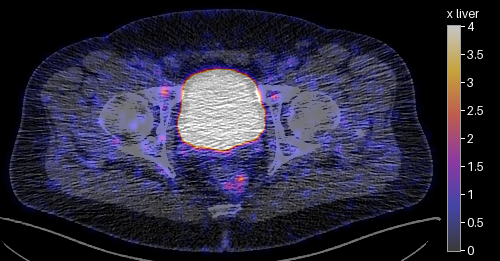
18F-FDG PET/CT, axial view; PET fused with CT.
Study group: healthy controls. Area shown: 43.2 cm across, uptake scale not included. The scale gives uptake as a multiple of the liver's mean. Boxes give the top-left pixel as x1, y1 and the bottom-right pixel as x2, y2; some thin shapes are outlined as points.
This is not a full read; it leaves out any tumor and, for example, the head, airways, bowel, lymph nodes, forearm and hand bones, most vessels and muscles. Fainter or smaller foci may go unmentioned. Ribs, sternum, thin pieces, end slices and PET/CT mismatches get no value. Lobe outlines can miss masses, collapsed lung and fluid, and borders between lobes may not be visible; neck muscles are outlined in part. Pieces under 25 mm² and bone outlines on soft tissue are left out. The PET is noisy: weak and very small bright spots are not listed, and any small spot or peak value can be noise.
Pelvis.
[{"structure": "urinary bladder", "location": "x1=187 y1=74 x2=257 y2=135", "uptake": "peak above 4 times the liver's mean, the top of the scale"}, {"structure": "left external iliac or femoral artery", "location": "x1=287 y1=57 x2=298 y2=66"}, {"structure": "right external iliac or femoral artery", "location": "x1=131 y1=57 x2=138 y2=63 and x1=140 y1=60 x2=146 y2=66"}, {"structure": "left external iliac or femoral vein", "location": "x1=276 y1=61 x2=287 y2=76"}, {"structure": "right external iliac or femoral vein", "location": "x1=147 y1=61 x2=161 y2=76"}, {"structure": "left gluteus maximus", "location": "x1=245 y1=151 x2=396 y2=220", "uptake": "mean uptake 0.2 times the liver's"}, {"structure": "right gluteus maximus", "location": "x1=51 y1=158 x2=199 y2=222", "uptake": "mean uptake 0.2 times the liver's"}, {"structure": "left gluteus medius", "location": "x1=347 y1=151 x2=366 y2=162"}, {"structure": "right gluteus medius", "location": "x1=51 y1=112 x2=89 y2=162", "uptake": "mean uptake 0.4 times the liver's"}, {"structure": "left gluteus minimus", "location": "x1=351 y1=98 x2=358 y2=122"}, {"structure": "right gluteus minimus", "location": "x1=79 y1=129 x2=102 y2=150"}, {"structure": "left iliopsoas", "location": "x1=290 y1=55 x2=336 y2=86", "uptake": "mean uptake 0.3 times the liver's"}, {"structure": "right iliopsoas", "location": "x1=100 y1=58 x2=144 y2=83", "uptake": "mean uptake 0.3 times the liver's"}, {"structure": "left hip bone around the acetabulum", "location": "outline 259,84 298,87 298,96 281,106 281,125 287,134 293,132 318,144 315,150 287,160 272,174 268,174 268,169 276,154 276,135 270,107 257,97", "uptake": "mean uptake 0.6 times the liver's"}, {"structure": "right hip bone around the acetabulum", "location": "outline 177,84 182,86 182,97 170,112 164,143 167,160 172,166 172,174 168,174 156,163 126,153 120,147 146,135 153,118 156,123 159,117 156,107 145,102 139,92 150,87", "uptake": "mean uptake 0.7 times the liver's"}, {"structure": "sacrum", "location": "x1=211 y1=204 x2=239 y2=216"}, {"structure": "left femur", "location": "x1=288 y1=91 x2=340 y2=141 and x1=357 y1=129 x2=363 y2=136", "uptake": "mean uptake 0.2 times the liver's"}, {"structure": "right femur", "location": "x1=98 y1=92 x2=153 y2=143", "uptake": "mean uptake 0.2 times the liver's"}]
Increased uptake in or close to the urinary bladder lies at x1=177 y1=68 x2=265 y2=151; peak above 4 times the liver's mean, the top of the scale. The bladder's area of uptake on PET is larger than its outline on the CT.
There is also increased uptake at x1=237 y1=176 x2=243 y2=181 (peak uptake 2.9 times the liver's mean), outside the named organs.